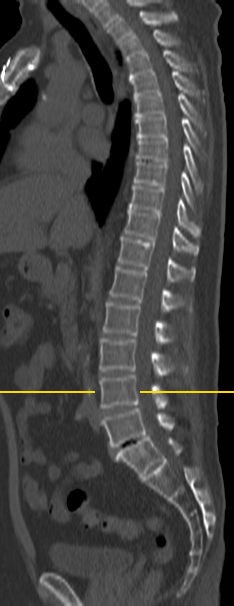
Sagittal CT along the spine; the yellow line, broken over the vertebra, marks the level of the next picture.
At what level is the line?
Level: L4.
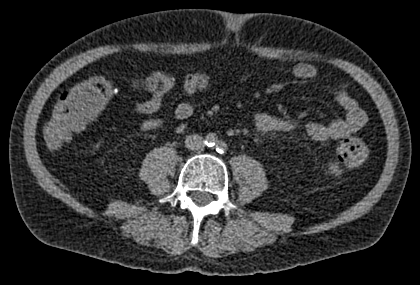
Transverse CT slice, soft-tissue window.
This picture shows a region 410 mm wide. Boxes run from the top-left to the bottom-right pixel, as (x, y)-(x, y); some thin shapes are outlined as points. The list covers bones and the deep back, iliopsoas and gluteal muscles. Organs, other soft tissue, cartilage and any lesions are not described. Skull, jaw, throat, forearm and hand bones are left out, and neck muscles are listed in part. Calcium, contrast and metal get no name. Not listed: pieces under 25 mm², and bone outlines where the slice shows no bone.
Structures:
- L4 vertebra: outline (205, 154) (221, 160) (226, 168) (227, 201) (235, 207) (228, 208) (227, 212) (222, 207) (216, 213) (205, 215) (199, 222) (193, 244) (194, 217) (190, 209) (182, 207) (179, 199) (175, 205) (160, 200) (174, 192) (185, 163) (191, 157)
- Left deep back muscles: (202, 214)-(269, 255)
- Right deep back muscles: (125, 209)-(190, 252)
- Left psoas: (231, 156)-(264, 202)
- Right psoas: (144, 146)-(178, 193)